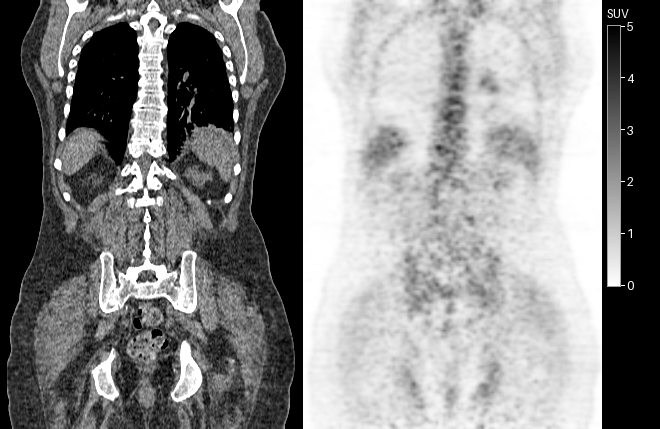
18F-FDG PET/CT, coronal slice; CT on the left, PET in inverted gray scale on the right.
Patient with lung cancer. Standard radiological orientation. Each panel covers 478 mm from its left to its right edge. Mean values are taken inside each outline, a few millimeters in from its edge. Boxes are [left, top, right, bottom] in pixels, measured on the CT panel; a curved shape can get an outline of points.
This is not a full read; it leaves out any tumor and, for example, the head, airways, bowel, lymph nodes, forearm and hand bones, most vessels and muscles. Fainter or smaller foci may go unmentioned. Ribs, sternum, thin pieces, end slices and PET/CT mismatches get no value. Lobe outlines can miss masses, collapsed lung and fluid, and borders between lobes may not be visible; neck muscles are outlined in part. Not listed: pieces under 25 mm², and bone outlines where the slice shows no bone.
The plane lies in the back part of the trunk.
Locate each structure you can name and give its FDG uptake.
[{"structure": "left kidney", "location": "[185, 169, 210, 184]"}, {"structure": "liver", "location": "[62, 129, 100, 175]", "uptake": "SUVmean 2.3"}, {"structure": "left lower lobe", "location": "outline 168,52 174,54 189,66 226,79 231,94 231,125 233,126 231,130 216,126 216,120 208,111 208,103 204,98 203,92 197,87 195,77 190,72 178,72 171,81 171,89 176,96 181,97 181,102 185,107 177,116 177,125 186,133 186,140 180,146 179,153 175,154 172,160 170,160 170,155 168,154 167,130 168,71 170,70 168,68", "uptake": "SUVmean 0.6"}, {"structure": "right lower lobe", "location": "[67, 52, 138, 162]", "uptake": "SUVmean 0.6"}, {"structure": "left upper lobe", "location": "[168, 22, 225, 78]", "uptake": "SUVmean 0.6"}, {"structure": "right upper lobe", "location": "[77, 22, 138, 72]", "uptake": "SUVmean 0.6"}, {"structure": "spleen", "location": "[193, 129, 233, 181]", "uptake": "SUVmean 1.9"}, {"structure": "left deep back muscles", "location": "[152, 189, 193, 259] and [159, 0, 177, 14]", "uptake": "SUVmean 1.3"}, {"structure": "right deep back muscles", "location": "[100, 200, 141, 265] and [128, 0, 146, 14]", "uptake": "SUVmean 1.2"}, {"structure": "left gluteus maximus", "location": "[220, 275, 263, 383] and [226, 416, 238, 428]", "uptake": "SUVmean 1.1"}, {"structure": "right gluteus maximus", "location": "[36, 277, 80, 428]", "uptake": "SUVmean 0.9"}, {"structure": "left gluteus medius", "location": "[196, 259, 219, 329]", "uptake": "SUVmean 0.9"}, {"structure": "right gluteus medius", "location": "[88, 259, 100, 306]", "uptake": "SUVmean 1.0"}, {"structure": "left hip bone", "location": "[171, 341, 200, 402]", "uptake": "SUVmean 1.7"}, {"structure": "left ilium", "location": "[176, 251, 196, 312]", "uptake": "SUVmean 1.8"}, {"structure": "right ilium", "location": "[99, 251, 117, 312]", "uptake": "SUVmean 2.0"}, {"structure": "right ischium", "location": "[92, 348, 118, 400]", "uptake": "SUVmean 1.6"}, {"structure": "sacrum", "location": "[114, 272, 181, 308]", "uptake": "SUVmean 1.9"}, {"structure": "left scapula", "location": "outline 232,0 242,0 236,11 236,18 241,30 246,51 246,70 242,83 240,81 240,77 245,66 245,51 240,36 240,30 234,17 225,12 221,8 219,3 222,2 223,4 230,4", "uptake": "SUVmean 1.1"}, {"structure": "right scapula", "location": "outline 66,0 76,0 79,4 85,2 86,5 83,10 74,12 67,22 59,54 59,63 62,69 60,76 58,56 69,12", "uptake": "SUVmean 1.1"}, {"structure": "vertebrae (parts of 17 levels)", "location": "[147, 0, 158, 10] and [128, 9, 135, 16] and [173, 9, 179, 16] and [140, 13, 166, 21] and [140, 21, 165, 42] and [139, 43, 161, 57] and [139, 58, 161, 70] and [139, 71, 161, 81] and [139, 82, 162, 93] and [134, 94, 166, 110] and [131, 109, 165, 125] and [131, 124, 161, 141] and [132, 141, 158, 156] and [131, 161, 141, 188] and [147, 161, 163, 188] and [116, 178, 136, 194] and [154, 178, 160, 188] and [136, 189, 153, 205] and [128, 197, 133, 207] and [156, 197, 162, 205] and [143, 210, 149, 222] and [144, 225, 149, 241] and [143, 244, 149, 258] and outline 146,259 153,266 161,266 159,273 156,273 156,270 152,267 140,269 137,273 132,273 130,268 138,268", "uptake": "SUVmean 2.5"}, {"structure": "right ribs", "location": "[107, 15, 121, 20] and [131, 22, 140, 29] and [82, 32, 91, 40] and [137, 37, 140, 44] and [73, 47, 80, 55] and [69, 60, 75, 66] and [67, 73, 74, 81] and [67, 86, 72, 98] and [65, 105, 68, 117] and [59, 129, 64, 140] and [54, 159, 59, 169] and [121, 165, 129, 175] and [63, 193, 68, 199]"}, {"structure": "left ribs", "location": "[187, 15, 197, 18] and [165, 24, 174, 33] and [215, 32, 222, 40] and [164, 41, 166, 46] and [223, 47, 229, 57] and [226, 62, 231, 70] and [229, 77, 235, 85] and [232, 92, 237, 100] and [234, 111, 237, 121] and [234, 131, 239, 143] and [159, 144, 164, 154] and [234, 163, 239, 173] and [164, 169, 174, 179] and [225, 193, 231, 201]"}]